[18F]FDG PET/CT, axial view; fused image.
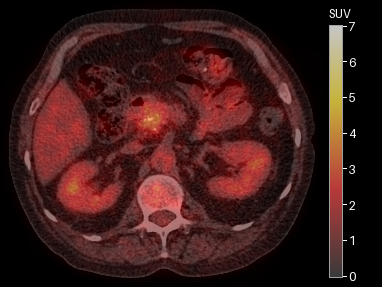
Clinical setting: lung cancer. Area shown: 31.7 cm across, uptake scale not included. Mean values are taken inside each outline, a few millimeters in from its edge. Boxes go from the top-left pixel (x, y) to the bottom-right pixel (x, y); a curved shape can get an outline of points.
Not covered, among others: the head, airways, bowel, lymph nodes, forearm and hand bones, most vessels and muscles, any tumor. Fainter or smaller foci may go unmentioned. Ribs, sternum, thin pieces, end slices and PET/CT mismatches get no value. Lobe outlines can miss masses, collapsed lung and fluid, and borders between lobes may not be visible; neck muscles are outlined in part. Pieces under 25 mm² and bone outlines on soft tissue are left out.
The slice passes through the abdomen.
On this slice:
Left kidney: (207, 141) to (270, 198); SUVmean 2.3
Right kidney: (57, 161) to (122, 212); SUVmean 2.4
Liver: (33, 79) to (91, 184); SUVmean 1.8
Pancreas: (138, 96) to (171, 130); SUVmean 2.7
Aorta: (150, 147) to (176, 170); SUVmean 2.0
Inferior vena cava: (123, 141) to (142, 153)
Left deep back muscles: (170, 228) to (239, 261); SUVmean 0.8
Right deep back muscles: (81, 236) to (159, 261); SUVmean 0.9
Left psoas: (187, 198) to (200, 212)
Right psoas: (126, 199) to (137, 220)
Vertebra: (135, 174) to (191, 257); SUVmean 2.2
Right ribs: (30, 98) to (39, 113) and (24, 150) to (29, 167) and (44, 208) to (56, 220) and (83, 235) to (99, 240)
Left ribs: (280, 89) to (290, 103) and (295, 128) to (299, 144) and (280, 182) to (291, 198) and (235, 222) to (253, 229)